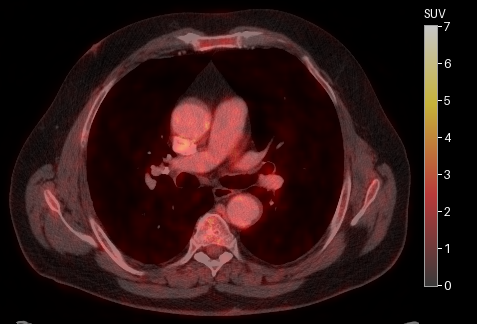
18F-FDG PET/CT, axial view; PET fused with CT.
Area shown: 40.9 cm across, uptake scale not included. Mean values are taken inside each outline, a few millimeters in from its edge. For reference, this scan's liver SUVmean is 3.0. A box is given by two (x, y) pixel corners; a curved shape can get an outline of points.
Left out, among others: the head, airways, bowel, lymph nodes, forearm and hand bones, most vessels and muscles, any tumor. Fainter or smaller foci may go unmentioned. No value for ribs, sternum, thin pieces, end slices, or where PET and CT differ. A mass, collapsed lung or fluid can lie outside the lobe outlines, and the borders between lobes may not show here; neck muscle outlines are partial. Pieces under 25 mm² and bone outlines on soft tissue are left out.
The slice passes through the chest.
[{"structure": "left lower lobe", "location": "(241, 185)-(337, 262)", "uptake": "SUVmean 0.6, well below the liver"}, {"structure": "right lower lobe", "location": "(94, 188)-(211, 262)", "uptake": "SUVmean 0.6, well below the liver"}, {"structure": "left upper lobe", "location": "(214, 49)-(342, 199)", "uptake": "SUVmean 0.5, well below the liver"}, {"structure": "right upper lobe", "location": "(87, 54)-(210, 201)", "uptake": "SUVmean 0.4, well below the liver"}, {"structure": "aorta", "location": "(172, 103)-(210, 138) and (226, 195)-(259, 227)", "uptake": "SUVmean 2.2, below the liver"}, {"structure": "pulmonary artery", "location": "(172, 97)-(246, 171) and (266, 175)-(283, 188)", "uptake": "SUVmean 2.1, below the liver"}, {"structure": "left deep back muscles", "location": "(220, 265)-(257, 285)", "uptake": "SUVmean 0.8"}, {"structure": "right deep back muscles", "location": "(171, 265)-(210, 287)", "uptake": "SUVmean 1.1"}, {"structure": "left scapula", "location": "outline (374, 180) (377, 180) (379, 184) (374, 198) (358, 219) (352, 223) (363, 206) (367, 191)"}, {"structure": "right scapula", "location": "outline (46, 191) (49, 191) (57, 201) (64, 220) (76, 231) (90, 237) (94, 244) (79, 237) (65, 224) (59, 214) (47, 203) (44, 194)"}, {"structure": "sternum", "location": "(194, 33)-(241, 50)"}, {"structure": "vertebrae (parts of two levels)", "location": "(195, 214)-(231, 245) and (198, 252)-(208, 258) and (220, 252)-(228, 258) and (195, 254)-(231, 275)", "uptake": "SUVmean 2.2"}, {"structure": "right ribs", "location": "outline (110, 83) (94, 114) (93, 121) (89, 125) (85, 144) (81, 148) (81, 137) (90, 109) (100, 92) and outline (90, 220) (99, 226) (126, 265) (135, 271) (143, 272) (142, 275) (121, 267) (107, 253) (97, 238) and (174, 239)-(196, 265)"}, {"structure": "left ribs", "location": "(305, 59)-(336, 104) and outline (348, 177) (350, 191) (347, 208) (333, 238) (321, 250) (328, 241) (332, 219) and (230, 239)-(239, 256)"}]